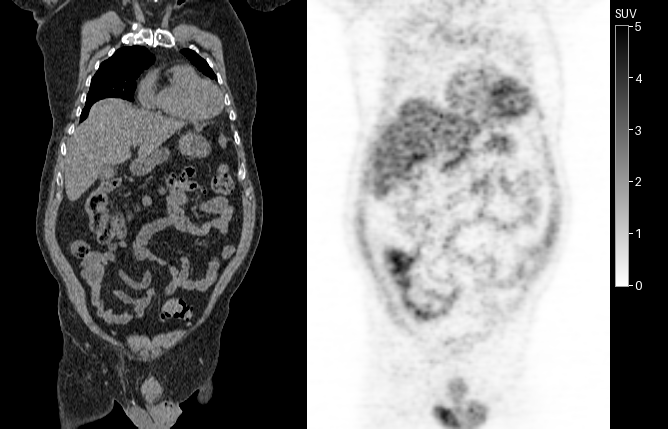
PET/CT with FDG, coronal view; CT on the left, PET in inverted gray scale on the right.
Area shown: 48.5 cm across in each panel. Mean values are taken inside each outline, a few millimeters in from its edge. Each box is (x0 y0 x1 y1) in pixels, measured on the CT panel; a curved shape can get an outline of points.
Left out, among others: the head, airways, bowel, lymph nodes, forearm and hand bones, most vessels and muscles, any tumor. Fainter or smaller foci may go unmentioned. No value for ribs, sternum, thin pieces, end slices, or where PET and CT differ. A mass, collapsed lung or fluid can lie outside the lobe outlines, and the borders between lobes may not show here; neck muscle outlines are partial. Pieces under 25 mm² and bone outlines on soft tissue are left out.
The plane lies in the front part of the trunk.
| Structure | Location | Uptake |
|---|---|---|
| gallbladder | (99 167 113 179) | SUVmean 1.6 |
| liver | (65 99 186 199) | SUVmean 2.4 |
| right lower lobe | (80 105 90 121) | - |
| right middle lobe | (85 79 135 106) | SUVmean 0.6 |
| left upper lobe | outline 184,49 193,51 200,56 214,73 215,78 209,78 193,65 182,53 181,51 | SUVmean 0.5 |
| right upper lobe | (91 47 153 81) | SUVmean 0.6 |
| stomach | (178 133 210 158) and (131 148 168 173) | SUVmean 2.2 |
| myocardium | (185 81 222 119) | SUVmean 3.0 |
| right atrium | (138 75 156 108) | SUVmean 1.8 |
| left ventricle | (195 86 217 111) | SUVmean 2.4 |
| right ventricle | (155 66 200 119) | SUVmean 1.8 |
| portal and splenic vein | (133 144 139 147) | - |
| right clavicle | (133 24 136 29) | - |
| sternum | (135 28 173 46) | - |
| right ribs | (122 36 126 42) and (109 49 113 55) and (94 62 98 68) and (86 77 90 85) and (80 94 85 102) and (77 107 80 115) and (68 126 73 134) and (61 144 64 154) and (57 172 62 183) | - |
| left ribs | (189 45 198 51) and (206 58 212 66) and (218 75 221 83) and (225 96 229 104) and (230 112 234 119) and (234 131 238 143) and (240 163 243 173) | - |
A focus of increased uptake lies in the region below the hip bones, near the midline, at (135 410 139 419); peak SUV 4.4 in this picture.
There is increased uptake outside the named organs at (85 255 95 271) (peak SUV 4.8 in this picture).